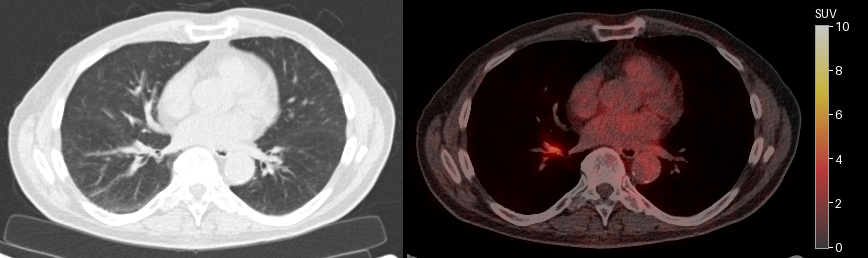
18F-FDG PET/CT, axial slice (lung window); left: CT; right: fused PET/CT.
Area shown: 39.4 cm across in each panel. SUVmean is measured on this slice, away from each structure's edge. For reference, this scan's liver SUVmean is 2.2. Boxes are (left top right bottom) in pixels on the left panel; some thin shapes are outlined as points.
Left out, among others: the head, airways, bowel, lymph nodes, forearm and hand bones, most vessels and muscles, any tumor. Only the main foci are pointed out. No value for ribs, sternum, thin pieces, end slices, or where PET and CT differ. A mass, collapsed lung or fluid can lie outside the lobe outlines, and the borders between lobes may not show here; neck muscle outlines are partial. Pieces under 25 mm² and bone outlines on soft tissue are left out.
The slice passes through the chest.
On this slice:
- Lower lobe of the left lung: (231 132 345 214); mean SUV 0.3, well below the liver
- Lower lobe of the right lung: (60 120 180 213); mean SUV 0.4, well below the liver
- Middle lobe of the right lung: (61 43 196 140); mean SUV 0.3, well below the liver
- Upper lobe of the left lung: (229 37 347 140); mean SUV 0.2, well below the liver
- Upper lobe of the right lung: (140 41 208 54)
- Heart muscle: (235 81 273 119); mean SUV 1.4, below the liver
- Left atrium: (177 112 250 146); mean SUV 1.9, similar to the liver
- Right atrium: (163 72 191 116); mean SUV 1.5, below the liver
- Right ventricle: (214 55 257 91); mean SUV 1.6, below the liver
- Aorta: (192 80 225 111) and (224 152 254 183); mean SUV 1.9, similar to the liver
- Left paraspinal muscles: (203 207 245 231); mean SUV 0.5
- Right paraspinal muscles: (149 207 193 231); mean SUV 0.6
- Left scapula: (356 146 366 162)
- Right scapula: (34 150 53 183); mean SUV 0.8
- Sternum: (188 21 229 40)
- Vertebrae (parts of two levels): outline 195,147 205,150 213,158 217,169 213,188 234,210 224,210 214,199 204,199 208,187 197,180 187,187 191,197 178,197 173,205 163,208 171,195 180,190 181,177 174,168 175,161 and (188 204 207 223)
- Right ribs: (77 50 105 69) and (52 101 63 128) and (52 150 66 182) and outline 175,175 179,182 177,188 140,219 111,225 95,217 84,206 84,203 91,204 107,214 132,214 166,189
- Left ribs: (312 49 336 69) and (343 95 353 119) and (341 138 354 165) and outline 218,177 244,204 264,217 287,217 321,192 328,189 328,194 302,219 287,225 274,225 240,214 217,188
A focus of increased uptake lies in the right lung field, in or next to the lower lobe of the right lung, at (139 144 154 155); SUV up to 4.9 here.